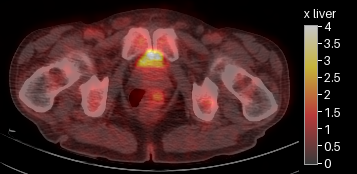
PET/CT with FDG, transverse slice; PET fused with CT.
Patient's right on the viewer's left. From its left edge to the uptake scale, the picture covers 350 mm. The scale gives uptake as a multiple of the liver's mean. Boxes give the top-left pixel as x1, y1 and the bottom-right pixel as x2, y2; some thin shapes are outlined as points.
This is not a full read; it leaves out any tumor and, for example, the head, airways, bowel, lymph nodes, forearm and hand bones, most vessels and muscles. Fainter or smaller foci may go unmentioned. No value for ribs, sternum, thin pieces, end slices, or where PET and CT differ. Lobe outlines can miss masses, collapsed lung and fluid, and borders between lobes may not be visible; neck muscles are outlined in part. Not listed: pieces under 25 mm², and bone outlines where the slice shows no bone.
Pelvis.
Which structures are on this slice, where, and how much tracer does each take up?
| Structure | Location | Uptake |
|---|---|---|
| left femoral artery | x1=212 y1=34 x2=220 y2=42 | - |
| right femoral artery | x1=84 y1=29 x2=93 y2=38 | - |
| left femoral vein | x1=202 y1=35 x2=211 y2=43 | - |
| right femoral vein | x1=94 y1=32 x2=102 y2=39 | - |
| left gluteus maximus | x1=164 y1=124 x2=248 y2=151 | mean uptake 0.5 times the liver's |
| right gluteus maximus | x1=46 y1=116 x2=134 y2=152 | mean uptake 0.6 times the liver's |
| left iliopsoas | x1=223 y1=41 x2=251 y2=66 | mean uptake 0.5 times the liver's |
| right iliopsoas | x1=54 y1=35 x2=83 y2=51 | mean uptake 0.5 times the liver's |
| left ischium | x1=192 y1=80 x2=217 y2=120 | mean uptake 1.0 times the liver's |
| left pubic bone | x1=153 y1=28 x2=178 y2=60 | mean uptake 1.2 times the liver's |
| right ischium | x1=81 y1=78 x2=107 y2=116 | mean uptake 1.0 times the liver's |
| right pubic bone | x1=122 y1=28 x2=150 y2=59 | mean uptake 1.3 times the liver's |
| left femur | x1=211 y1=56 x2=276 y2=121 | mean uptake 0.5 times the liver's |
| right femur | x1=19 y1=51 x2=90 y2=112 | mean uptake 0.5 times the liver's |
Further areas of uptake in the abdomen or pelvis: x1=137 y1=49 x2=163 y2=66; peak above 4 times the liver's mean, the top of the scale.